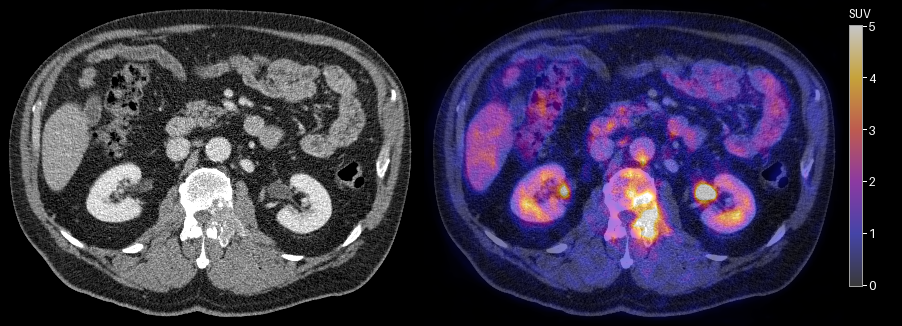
PET/CT with FDG, axial slice; CT on the left, PET fused with CT on the right.
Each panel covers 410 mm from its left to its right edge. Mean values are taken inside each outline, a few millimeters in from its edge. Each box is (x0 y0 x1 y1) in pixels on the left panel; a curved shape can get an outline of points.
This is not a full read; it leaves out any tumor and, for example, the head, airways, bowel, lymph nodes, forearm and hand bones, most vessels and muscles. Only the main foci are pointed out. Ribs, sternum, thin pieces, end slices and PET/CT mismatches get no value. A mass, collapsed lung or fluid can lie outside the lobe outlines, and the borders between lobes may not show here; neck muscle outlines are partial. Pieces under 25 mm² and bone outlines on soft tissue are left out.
Abdominal level.
Left kidney (276 173 331 232): SUVmean 2.6. Right kidney, (86 164 142 221), SUVmean 2.6. Liver, (42 102 91 191), SUVmean 2.1. Pancreas, (183 99 223 126), SUVmean 1.8. The aorta is at (206 138 231 161), SUVmean 2.1. The inferior vena cava is at (166 138 189 160), SUVmean 1.5. Left deep back muscles (212 239 285 291): SUVmean 0.9. The right deep back muscles are at (116 238 194 288), SUVmean 0.7. Left psoas, (235 182 254 223), SUVmean 0.8. Right psoas (159 188 177 223): SUVmean 1.0. The vertebrae (parts of two levels) are at (181 169 232 239) and (213 221 232 246) and (190 226 201 237) and (207 227 216 237) and (197 247 207 268), SUVmean 2.5 outside the foci. The right ribs are at (62 232 81 246) and (122 244 142 252). The left ribs are at (376 159 389 177) and (341 227 360 246) and (283 255 302 260).
Increased uptake in or close to the left kidney lies at (271 184 291 200) and (309 212 315 217); brightest of these: peak above SUV 5, the top of the scale. Increased uptake in or close to the right kidney lies at (100 200 106 206) and (136 185 144 196); brightest of these: peak above SUV 5, the top of the scale.
Focal uptake at the edge of the spine, at (209 204 234 238): peak above SUV 5, the top of the scale. There is a focus of increased uptake in the spine (peak above SUV 5, the top of the scale), at (203 189 229 208). At the edge of a vertebra, degenerative change or muscle can take up FDG; infection, inflammation or a tumor can look the same.